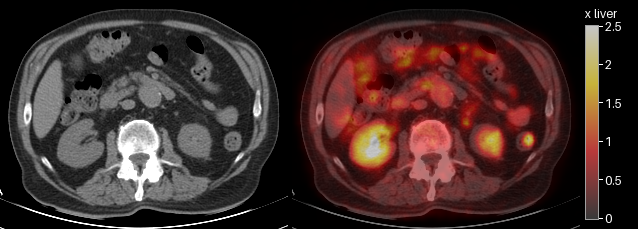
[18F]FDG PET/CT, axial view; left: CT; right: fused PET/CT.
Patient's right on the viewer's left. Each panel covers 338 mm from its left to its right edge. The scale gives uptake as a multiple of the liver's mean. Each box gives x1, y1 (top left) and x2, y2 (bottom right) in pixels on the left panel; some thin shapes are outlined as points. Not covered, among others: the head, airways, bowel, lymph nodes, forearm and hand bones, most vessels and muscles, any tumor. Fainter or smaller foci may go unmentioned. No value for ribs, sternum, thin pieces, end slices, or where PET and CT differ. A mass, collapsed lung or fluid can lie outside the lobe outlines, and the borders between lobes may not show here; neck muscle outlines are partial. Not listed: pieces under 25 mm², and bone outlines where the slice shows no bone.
Abdominal level.
Gallbladder: x1=72 y1=56 x2=81 y2=65. Left kidney x1=178 y1=124 x2=210 y2=156: mean uptake 1.3 times the liver's. Right kidney, x1=58 y1=119 x2=103 y2=166, mean uptake 1.9 times the liver's. Liver at x1=32 y1=60 x2=63 y2=137. The pancreas is at x1=111 y1=77 x2=133 y2=95. The aorta is at x1=138 y1=84 x2=160 y2=106, mean uptake 0.9 times the liver's. Inferior vena cava at x1=120 y1=100 x2=135 y2=109. Left deep back muscles x1=146 y1=169 x2=202 y2=200: mean uptake 0.3 times the liver's. Right deep back muscles, x1=81 y1=177 x2=133 y2=203, mean uptake 0.4 times the liver's. Left psoas at x1=162 y1=131 x2=176 y2=158. Right psoas at x1=106 y1=134 x2=116 y2=164. The vertebrae (parts of two levels) are at outline 135,120 146,121 153,127 158,143 155,155 176,165 162,163 162,173 155,181 153,169 147,164 150,155 146,152 133,152 128,155 131,165 127,168 125,177 118,177 120,169 117,166 108,169 123,160 118,148 119,133 122,127 and outline 147,166 153,174 153,181 146,178 142,182 142,195 138,200 135,198 138,180 126,178 126,176 132,167 136,177 140,178, mean uptake 0.9 times the liver's. Right ribs at x1=24 y1=104 x2=30 y2=123 and x1=42 y1=157 x2=50 y2=168. Left ribs at x1=254 y1=108 x2=260 y2=115 and x1=235 y1=153 x2=242 y2=161.
On PET there is increased uptake at x1=68 y1=132 x2=92 y2=158, in or next to the right kidney (peak above 2.5 times the liver's mean, the top of the scale).